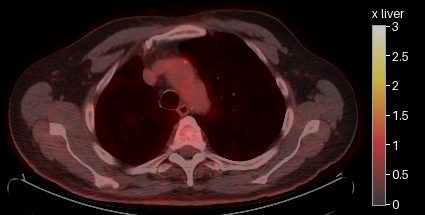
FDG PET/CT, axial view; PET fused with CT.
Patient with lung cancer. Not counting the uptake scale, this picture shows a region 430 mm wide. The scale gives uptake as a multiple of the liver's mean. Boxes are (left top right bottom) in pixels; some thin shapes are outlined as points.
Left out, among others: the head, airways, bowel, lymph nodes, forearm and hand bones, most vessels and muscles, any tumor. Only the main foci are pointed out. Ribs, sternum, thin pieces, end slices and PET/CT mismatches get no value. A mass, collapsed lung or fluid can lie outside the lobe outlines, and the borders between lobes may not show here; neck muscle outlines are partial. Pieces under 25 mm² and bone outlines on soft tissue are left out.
The slice passes through the chest.
[{"structure": "left lower lobe", "location": "(210 137 270 159)", "uptake": "mean uptake 0.2 times the liver's"}, {"structure": "left upper lobe", "location": "(181 33 284 140)", "uptake": "mean uptake 0.2 times the liver's"}, {"structure": "right upper lobe", "location": "(96 58 178 162)", "uptake": "mean uptake 0.2 times the liver's"}, {"structure": "aorta", "location": "(166 59 206 108)", "uptake": "mean uptake 0.7 times the liver's"}, {"structure": "left deep back muscles", "location": "(194 164 219 182)", "uptake": "mean uptake 0.3 times the liver's"}, {"structure": "right deep back muscles", "location": "(155 165 184 183)", "uptake": "mean uptake 0.3 times the liver's"}, {"structure": "left scapula", "location": "outline 312,120 318,121 317,129 301,138 296,151 274,169 265,182 256,182 258,178 268,173 295,150 306,124"}, {"structure": "right scapula", "location": "outline 51,123 60,124 64,128 69,148 74,155 97,174 112,179 117,185 96,184 93,173 69,151 65,139 59,134 50,132"}, {"structure": "sternum", "location": "(159 24 204 39)"}, {"structure": "vertebrae (parts of two levels)", "location": "(174 117 202 148) and (194 153 202 157) and (171 154 180 157) and outline 171,156 186,161 203,156 203,159 192,169 192,182 190,185 187,182 186,172 180,165 169,159 and (206 162 218 169) and (158 164 169 171)", "uptake": "mean uptake 0.8 times the liver's"}, {"structure": "right ribs", "location": "(96 68 114 90) and (86 106 93 131) and (95 145 114 164) and outline 164,155 165,156 156,165 154,170 150,172 134,173 133,169"}, {"structure": "left ribs", "location": "(247 42 266 63) and (276 78 287 96) and (282 109 292 135) and outline 270,150 274,152 269,158 253,168 225,168 208,155 242,162 258,158"}]